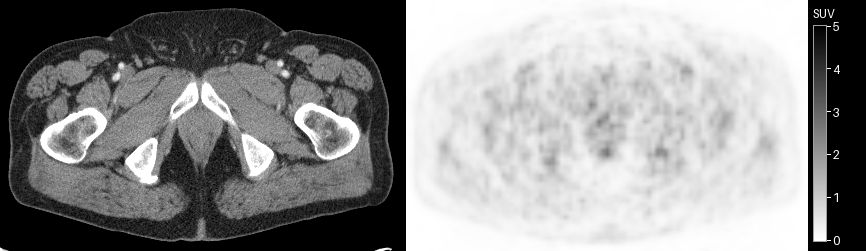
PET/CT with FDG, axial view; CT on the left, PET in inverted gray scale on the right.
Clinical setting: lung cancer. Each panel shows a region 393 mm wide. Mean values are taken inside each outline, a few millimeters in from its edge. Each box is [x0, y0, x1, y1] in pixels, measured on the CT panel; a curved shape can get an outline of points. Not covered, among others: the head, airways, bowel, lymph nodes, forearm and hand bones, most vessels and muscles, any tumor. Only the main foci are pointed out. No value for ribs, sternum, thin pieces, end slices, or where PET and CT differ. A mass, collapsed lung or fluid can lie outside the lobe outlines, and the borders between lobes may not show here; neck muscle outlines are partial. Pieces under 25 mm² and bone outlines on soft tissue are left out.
Pelvis.
Outlined structures:
- Left gluteus maximus: [220, 157, 367, 217]; SUVmean 0.5
- Right gluteus maximus: [34, 161, 182, 218]; SUVmean 0.6
- Left iliopsoas: [294, 77, 321, 100]; SUVmean 1.0
- Right iliopsoas: [80, 79, 108, 104]; SUVmean 0.9
- Left ischium: [240, 133, 273, 175]; SUVmean 1.3
- Left pubic bone: outline 205,82 227,105 237,129 221,120 201,101 201,87; SUVmean 1.1
- Right ischium: [126, 137, 157, 183]; SUVmean 1.3
- Right pubic bone: [169, 82, 197, 123]; SUVmean 1.4
- Left femur: [294, 103, 358, 159]; SUVmean 0.8
- Right femur: [41, 107, 106, 163]; SUVmean 0.7